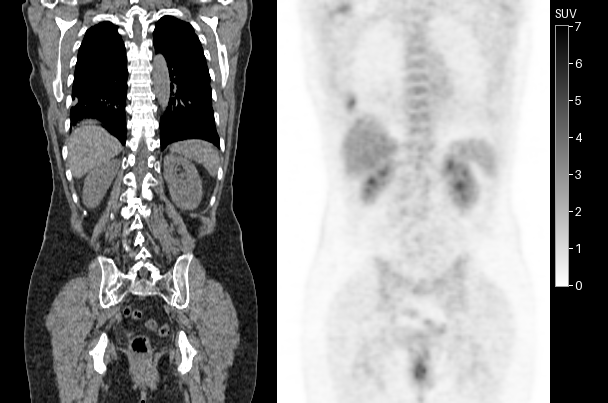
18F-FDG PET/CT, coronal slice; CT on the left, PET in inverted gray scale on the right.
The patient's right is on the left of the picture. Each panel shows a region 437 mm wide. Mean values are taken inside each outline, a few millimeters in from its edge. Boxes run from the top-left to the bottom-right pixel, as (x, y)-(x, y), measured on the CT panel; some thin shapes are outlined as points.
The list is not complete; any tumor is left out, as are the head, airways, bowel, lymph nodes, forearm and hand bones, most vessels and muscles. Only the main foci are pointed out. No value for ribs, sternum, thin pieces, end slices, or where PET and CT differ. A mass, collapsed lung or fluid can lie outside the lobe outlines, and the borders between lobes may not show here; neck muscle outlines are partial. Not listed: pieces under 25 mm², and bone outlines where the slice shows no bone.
The plane lies in the back part of the trunk.
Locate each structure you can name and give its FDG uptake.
Left kidney (164, 154)-(201, 209): SUVmean 2.8, similar to the liver. Right kidney, (83, 159)-(119, 207), SUVmean 2.8, similar to the liver. Liver, (68, 122)-(121, 177), SUVmean 2.6. Left lower lobe, (153, 41)-(218, 149), SUVmean 0.8, well below the liver. The right lower lobe is at (70, 64)-(127, 143), SUVmean 0.8, well below the liver. Left upper lobe (153, 15)-(208, 83): SUVmean 0.6, well below the liver. The right upper lobe is at (73, 22)-(126, 81), SUVmean 0.5, well below the liver. The spleen is at (169, 139)-(218, 175), SUVmean 2.0, below the liver. The aorta is at (152, 54)-(169, 110), SUVmean 1.7, below the liver. Left deep back muscles, (145, 197)-(178, 258) and (140, 0)-(152, 8), SUVmean 0.9. Right deep back muscles, (107, 219)-(132, 263) and (112, 0)-(128, 12), SUVmean 0.7. Left gluteus maximus (199, 279)-(237, 402): SUVmean 0.7. The right gluteus maximus is at (49, 276)-(91, 402), SUVmean 0.7. Left gluteus medius (189, 261)-(206, 314): SUVmean 0.7. The right gluteus medius is at (87, 261)-(100, 301), SUVmean 0.7. Left ilium, (172, 253)-(192, 308), SUVmean 1.6. Left hip bone (178, 332)-(194, 374): SUVmean 0.9. Right ilium (98, 257)-(117, 306): SUVmean 1.6. Right hip bone (89, 334)-(106, 372): SUVmean 0.9. Sacrum (111, 262)-(174, 305): SUVmean 1.5. The left clavicle is at (202, 0)-(206, 1). Right clavicle: (62, 0)-(75, 5). The left scapula is at outline (211, 15) (216, 15) (215, 33) (220, 44) (224, 45) (226, 52) (227, 76) (224, 85) (222, 85) (216, 37) (211, 26) (202, 20) (202, 17) (210, 17) and (218, 0)-(231, 5), SUVmean 1.1. The right scapula is at outline (56, 17) (59, 17) (62, 21) (73, 21) (75, 19) (74, 23) (72, 25) (70, 25) (67, 28) (66, 31) (64, 32) (59, 43) (59, 78) (61, 82) (61, 93) (62, 94) (61, 100) (57, 100) (53, 91) (53, 81) (56, 78) (56, 73) (57, 72) (57, 60) (59, 51) (59, 41) (60, 40) (60, 30) (59, 26) (57, 25) and (41, 0)-(57, 8), SUVmean 1.1. Vertebrae (parts of 18 levels) (130, 0)-(137, 3) and (126, 6)-(145, 18) and (139, 11)-(155, 25) and (115, 15)-(132, 27) and (125, 26)-(132, 36) and (142, 26)-(147, 36) and (129, 43)-(149, 55) and (130, 56)-(149, 68) and (130, 71)-(149, 81) and (129, 84)-(151, 96) and (130, 97)-(154, 110) and (131, 109)-(154, 123) and (132, 124)-(154, 136) and (130, 137)-(137, 149) and (146, 139)-(154, 149) and (128, 154)-(133, 164) and (148, 156)-(154, 166) and (123, 172)-(135, 186) and (142, 172)-(157, 198) and (120, 187)-(147, 218) and (132, 189)-(133, 196) and (147, 189)-(151, 200) and (122, 206)-(125, 216) and (130, 214)-(141, 230) and (134, 232)-(143, 245) and (136, 247)-(149, 258): SUVmean 2.0. Right ribs at (93, 15)-(114, 21) and (78, 28)-(86, 35) and (118, 30)-(124, 33) and (73, 41)-(79, 51) and (125, 41)-(128, 46) and (127, 54)-(129, 59) and (70, 56)-(75, 66) and (68, 75)-(72, 85) and (67, 96)-(70, 108) and (126, 107)-(130, 113) and (65, 120)-(69, 130) and (127, 120)-(130, 128) and (126, 141)-(128, 145) and (62, 146)-(66, 158) and (122, 159)-(127, 168) and (66, 169)-(70, 179) and (73, 193)-(76, 201). Left ribs at (155, 9)-(180, 20) and (190, 22)-(198, 29) and (148, 24)-(154, 31) and (198, 36)-(205, 44) and (147, 39)-(150, 46) and (204, 51)-(208, 59) and (149, 52)-(150, 59) and (209, 69)-(213, 80) and (211, 90)-(215, 100) and (214, 112)-(218, 125) and (155, 120)-(157, 128) and (220, 137)-(223, 151) and (155, 139)-(159, 147) and (154, 161)-(158, 171) and (218, 167)-(221, 179) and (211, 197)-(213, 203).
On PET there is increased uptake at (172, 163)-(174, 168) and (179, 182)-(185, 188), in or next to the left kidney (brightest of these: peak SUV 4.7 in this picture). Increased uptake in or close to the right kidney lies at (92, 178)-(97, 183); peak SUV 4.7 in this picture.
Focal uptake in the chest, right of the midline, next to the right lower lobe and a right rib, at (73, 101)-(75, 104): peak SUV 3.6 in this picture.
There is also increased uptake at (140, 366)-(147, 372) and (139, 371)-(141, 376) (highest among them: peak SUV 4.4 in this picture), outside the named organs.